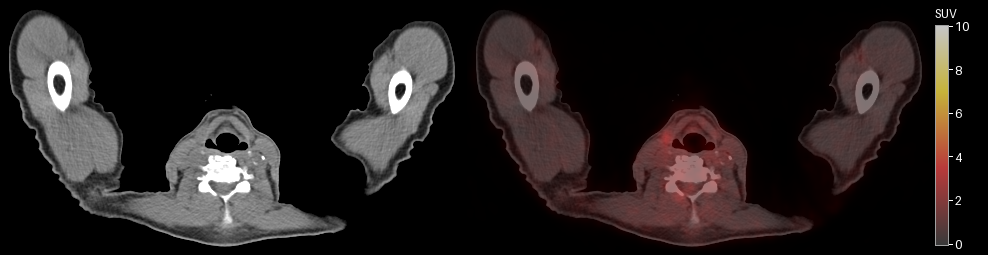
[18F]FDG PET/CT, transverse slice; CT on the left, PET fused with CT on the right.
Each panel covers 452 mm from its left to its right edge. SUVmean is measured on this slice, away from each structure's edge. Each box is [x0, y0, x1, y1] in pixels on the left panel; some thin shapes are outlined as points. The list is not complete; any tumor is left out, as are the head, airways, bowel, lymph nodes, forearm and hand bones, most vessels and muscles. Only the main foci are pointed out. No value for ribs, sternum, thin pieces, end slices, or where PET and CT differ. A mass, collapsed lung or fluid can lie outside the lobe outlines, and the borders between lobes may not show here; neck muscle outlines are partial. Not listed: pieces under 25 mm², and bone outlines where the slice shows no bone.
Middle of the neck.
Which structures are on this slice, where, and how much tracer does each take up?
Left deep back muscles (part) at [233, 199, 249, 218]. The right deep back muscles (part) are at [201, 204, 214, 215]. Left humerus, [388, 68, 411, 114], SUVmean 0.3. The right humerus is at [48, 60, 71, 111], SUVmean 0.4. Cervical vertebrae (parts of two levels), [198, 156, 252, 194] and [236, 181, 249, 189] and [223, 191, 232, 200], SUVmean 1.3.
A focus of increased uptake lies in the middle of the neck, right of the midline, in front of the spine, at [197, 135, 200, 142]; peak SUV 2.9 in this picture.